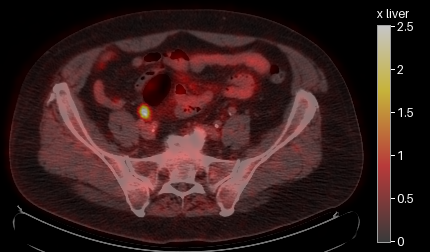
18F-FDG PET/CT, axial slice; PET fused with CT.
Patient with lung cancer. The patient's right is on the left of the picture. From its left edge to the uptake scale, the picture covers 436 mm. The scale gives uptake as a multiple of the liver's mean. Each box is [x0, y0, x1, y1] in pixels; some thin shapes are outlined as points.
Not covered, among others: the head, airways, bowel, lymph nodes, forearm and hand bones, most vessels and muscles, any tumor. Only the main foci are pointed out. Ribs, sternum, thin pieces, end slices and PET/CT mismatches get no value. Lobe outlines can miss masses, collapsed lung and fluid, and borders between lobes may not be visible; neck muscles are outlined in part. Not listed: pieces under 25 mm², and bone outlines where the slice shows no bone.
Pelvis.
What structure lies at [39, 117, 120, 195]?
Right gluteus medius, about 0.3 x liver.
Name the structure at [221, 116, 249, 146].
Left psoas muscle, about 0.3 x liver.
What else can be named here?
Right gluteus minimus: [54, 111, 61, 123]
Right gluteus maximus: outline 73,186 81,186 112,198 124,207 118,210 88,200 75,193 71,188; about 0.2 x liver
Left gluteus maximus: [243, 198, 266, 208]
Right iliac vein: [141, 125, 153, 139]
Right iliac artery: [137, 120, 143, 126]
Left iliac artery: [228, 107, 235, 115]
Right iliacus muscle: outline 80,108 96,128 117,146 117,152 100,147 92,139 81,120
Left gluteus medius: [246, 119, 319, 196]; about 0.2 x liver
Left iliacus muscle: outline 289,105 288,120 279,138 263,151 247,155 247,151 281,121
Right paraspinal muscles: [149, 195, 178, 215]; about 0.3 x liver
Left iliac bone: outline 299,90 311,94 316,101 317,107 311,118 297,135 255,168 238,196 233,211 229,215 222,215 216,197 220,186 238,173 241,162 261,155 282,135; about 0.4 x liver
Left paraspinal muscles: [187, 195, 214, 215]; about 0.4 x liver
Sacrum: [126, 137, 238, 197]; about 0.5 x liver
Right psoas muscle: [109, 112, 138, 144]; about 0.2 x liver
Right iliac bone: outline 61,83 66,84 82,125 93,142 106,152 125,158 124,164 128,172 146,185 148,203 142,216 138,216 131,209 123,189 106,163 66,125 57,101 54,98 49,100 53,88; about 0.4 x liver
Left iliac vein: [203, 125, 217, 139]
Further areas of uptake in the abdomen or pelvis: [141, 108, 147, 116]; peak above the display maximum of 2.5 x liver.